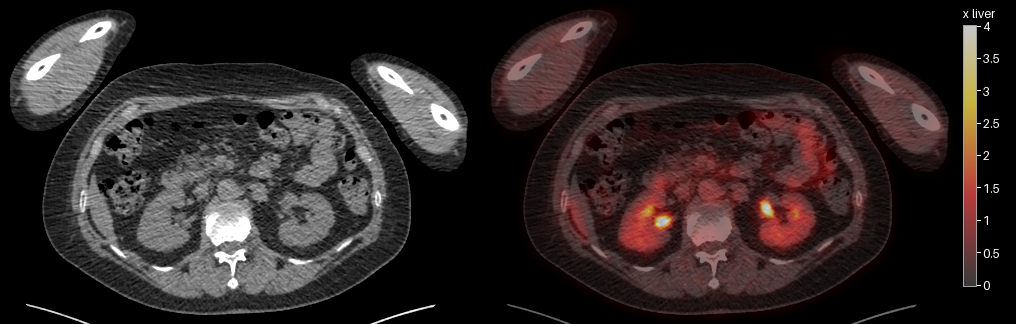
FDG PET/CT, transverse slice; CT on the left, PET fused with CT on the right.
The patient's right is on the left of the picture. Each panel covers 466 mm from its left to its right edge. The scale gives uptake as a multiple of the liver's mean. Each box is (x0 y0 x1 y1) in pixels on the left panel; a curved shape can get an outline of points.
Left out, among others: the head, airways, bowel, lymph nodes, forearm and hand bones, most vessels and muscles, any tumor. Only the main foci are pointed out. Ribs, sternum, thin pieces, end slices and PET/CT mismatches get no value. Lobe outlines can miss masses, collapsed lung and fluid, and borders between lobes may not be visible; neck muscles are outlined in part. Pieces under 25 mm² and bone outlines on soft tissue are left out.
Abdomen.
[{"structure": "left kidney", "location": "(277 193 335 246)", "uptake": "about 1.2 x liver"}, {"structure": "right kidney", "location": "(136 190 190 251)", "uptake": "about 1.2 x liver"}, {"structure": "liver", "location": "(88 173 117 244)"}, {"structure": "pancreas", "location": "(184 156 218 181)", "uptake": "about 0.5 x liver"}, {"structure": "aorta", "location": "(217 179 239 201)", "uptake": "about 0.8 x liver"}, {"structure": "IVC", "location": "(194 182 207 197)"}, {"structure": "left paraspinal muscles", "location": "(238 257 311 292)", "uptake": "about 0.3 x liver"}, {"structure": "right paraspinal muscles", "location": "(156 265 228 293)", "uptake": "about 0.3 x liver"}, {"structure": "left psoas muscle", "location": "(253 231 257 240)"}, {"structure": "right psoas muscle", "location": "(201 233 208 247)"}, {"structure": "vertebra", "location": "(207 213 249 246) and (215 250 245 273) and (229 277 237 287)", "uptake": "about 0.6 x liver"}, {"structure": "right ribs", "location": "(79 191 86 212) and (112 247 125 256) and (153 267 172 270)"}, {"structure": "left ribs", "location": "(375 193 380 206) and (336 241 351 250) and (289 259 311 263)"}]
Increased uptake in or close to the left kidney lies at (279 201 292 217); peak above the display maximum of 4 x liver. Increased uptake in or close to the right kidney lies at (162 206 172 216) and (173 215 189 228); highest among them: peak above the display maximum of 4 x liver.